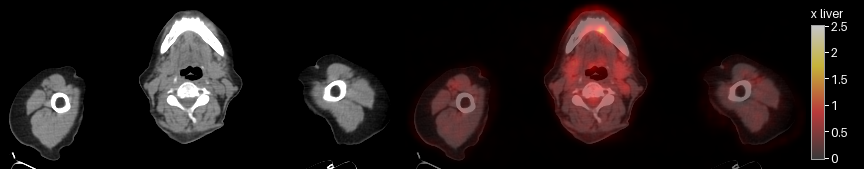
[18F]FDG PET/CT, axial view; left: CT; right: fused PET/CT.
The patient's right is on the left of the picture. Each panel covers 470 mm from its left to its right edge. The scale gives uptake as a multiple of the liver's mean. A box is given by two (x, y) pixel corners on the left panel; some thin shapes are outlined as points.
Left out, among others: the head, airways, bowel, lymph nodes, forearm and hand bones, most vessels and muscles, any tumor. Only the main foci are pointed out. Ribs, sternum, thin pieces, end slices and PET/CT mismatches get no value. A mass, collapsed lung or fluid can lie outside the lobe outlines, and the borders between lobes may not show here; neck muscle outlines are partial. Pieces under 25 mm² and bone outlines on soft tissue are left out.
Level of the middle cervical spine.
Structures:
- Left humerus: (324, 81)-(346, 100); mean uptake 0.2 times the liver's
- Right humerus: (51, 93)-(69, 112); mean uptake 0.2 times the liver's
- Cervical vertebrae (parts of two levels): outline (186, 82) (198, 88) (205, 88) (208, 92) (207, 101) (197, 105) (191, 111) (192, 119) (189, 113) (205, 93) (199, 89) (196, 95) (180, 96) (178, 88) and (167, 95)-(181, 107)